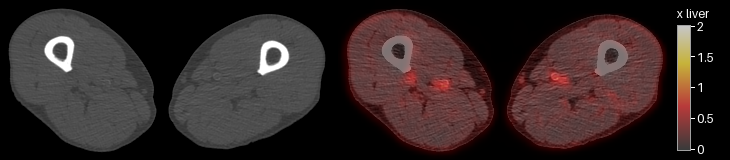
FDG PET/CT, transverse slice (bone window); left: CT; right: fused PET/CT.
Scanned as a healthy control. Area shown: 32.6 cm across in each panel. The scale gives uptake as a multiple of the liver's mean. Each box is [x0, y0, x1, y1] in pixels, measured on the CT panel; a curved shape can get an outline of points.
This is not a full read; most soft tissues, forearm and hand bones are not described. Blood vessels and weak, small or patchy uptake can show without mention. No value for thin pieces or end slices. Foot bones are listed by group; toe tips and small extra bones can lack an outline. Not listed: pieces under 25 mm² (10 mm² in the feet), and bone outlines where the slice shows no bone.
Thigh level.
On this slice:
Left femur: [257, 39, 289, 75]; about 0.1 x liver
Right femur: [43, 35, 74, 72]; about 0.1 x liver